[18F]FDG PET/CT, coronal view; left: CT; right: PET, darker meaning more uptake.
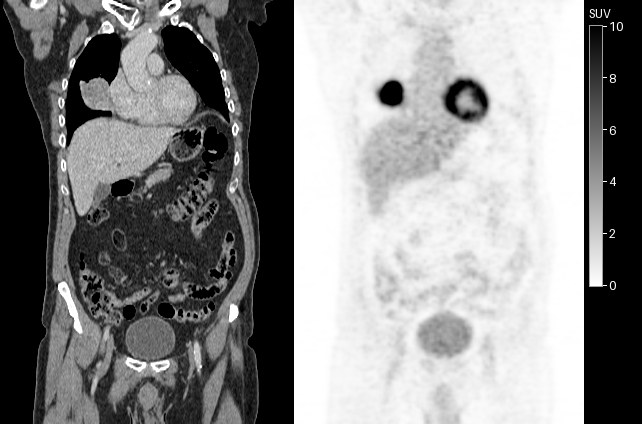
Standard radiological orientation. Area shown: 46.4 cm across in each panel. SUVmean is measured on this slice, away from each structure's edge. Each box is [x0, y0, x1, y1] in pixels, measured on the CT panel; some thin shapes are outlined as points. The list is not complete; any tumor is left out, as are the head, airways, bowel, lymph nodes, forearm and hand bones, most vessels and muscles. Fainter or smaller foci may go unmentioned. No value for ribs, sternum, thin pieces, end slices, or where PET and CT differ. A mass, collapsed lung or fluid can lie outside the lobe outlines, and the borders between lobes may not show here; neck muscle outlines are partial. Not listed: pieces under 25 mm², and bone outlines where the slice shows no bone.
The plane lies in the front part of the trunk.
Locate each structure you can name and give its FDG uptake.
Anatomy and uptake:
- Bladder: [125, 321, 174, 359]; SUV up to 5.2 here
- Gallbladder: [93, 184, 110, 205]; mean SUV 1.3
- Liver: [67, 118, 175, 215]; mean SUV 2.9
- Lower lobe of the right lung: outline 82,103 84,107 93,113 107,111 107,115 98,115 97,117 85,119 73,129 68,140 67,118 79,109; mean SUV 0.5
- Middle lobe of the right lung: [65, 81, 81, 117] and [106, 75, 114, 80]
- Upper lobe of the left lung: [161, 26, 227, 117]; mean SUV 0.5
- Upper lobe of the right lung: [70, 34, 119, 82]; mean SUV 0.6
- Pancreas: outline 168,167 172,169 168,179 153,183 144,192 137,194 137,189 145,185 145,180 149,174; mean SUV 1.8
- Stomach with its contents: [169, 126, 204, 160]; mean SUV 0.6
- Left lobe of the thyroid: [146, 0, 150, 7]
- Right lobe of the thyroid: [131, 0, 145, 7]
- Heart muscle: outline 165,73 179,73 186,77 193,86 197,104 193,117 187,123 176,125 175,123 162,121 147,95 147,92 153,92 155,89 154,79 158,75 164,75; mean SUV 7.1
- Right atrium: [105, 71, 140, 119]; mean SUV 2.5
- Left ventricle: [161, 79, 191, 117] and [148, 83, 154, 91]; mean SUV 6.6
- Right ventricle: [135, 92, 163, 127]; mean SUV 2.7
- Aorta: [121, 30, 157, 91]; mean SUV 2.3
- Left external iliac or femoral artery: [194, 340, 201, 367]
- Right external iliac or femoral artery: [103, 325, 109, 339]
- Left external iliac or femoral vein: [188, 345, 194, 367]
- Right external iliac or femoral vein: [102, 334, 113, 369]; mean SUV 1.6
- Portal or splenic vein: [117, 159, 123, 162]
- Pulmonary trunk: [147, 53, 163, 74]; mean SUV 2.4
- Right gluteus minimus: [61, 300, 69, 327]
- Left iliopsoas muscle: [206, 313, 226, 359]; mean SUV 0.8
- Right iliopsoas muscle: [75, 306, 101, 367]; mean SUV 0.8
- Left pubis: [150, 360, 169, 372]; mean SUV 1.3
- Left iliac bone: [228, 304, 238, 322]
- Right iliac bone: outline 60,281 64,281 69,289 69,295 81,326 81,333 76,331 73,325 74,317 70,314 68,304 58,288; mean SUV 1.2
- Right pubis: [125, 356, 144, 370]; mean SUV 1.6
- Left clavicle: [159, 0, 179, 16]; mean SUV 0.5
- Right clavicle: [102, 0, 136, 29]; mean SUV 0.9
- Right humerus: [31, 0, 46, 8]
- Right ribs: [98, 21, 112, 33] and [84, 38, 90, 44] and [70, 58, 74, 67] and [62, 79, 67, 89] and [58, 98, 62, 108] and [59, 114, 62, 125] and [59, 133, 64, 145] and [61, 159, 64, 170] and [61, 184, 67, 192]
- Left ribs: outline 172,13 176,15 178,24 188,23 191,26 191,29 186,25 178,25 177,23 172,23 170,20 170,15 and [197, 34, 202, 42] and [213, 53, 217, 61] and [220, 69, 226, 78] and [225, 88, 229, 97] and [228, 101, 233, 112] and [232, 124, 238, 134] and [235, 154, 238, 164] and [230, 178, 236, 190]
On PET there is increased uptake at [128, 330, 133, 335], [138, 340, 155, 352] and [168, 326, 174, 340], in or next to the bladder (brightest of these: SUV up to 5.2 here).
Focal uptake in the chest, right of the midline, next to the upper lobe of the right lung, at [82, 79, 102, 108]: peak above the display maximum of SUV 10.